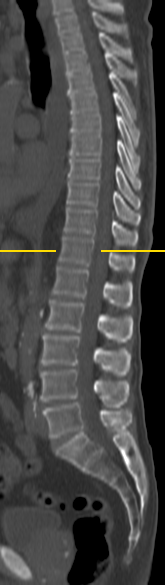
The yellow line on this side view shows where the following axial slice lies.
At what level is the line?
The line crosses the T12 vertebral body.
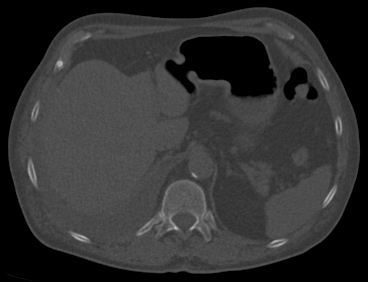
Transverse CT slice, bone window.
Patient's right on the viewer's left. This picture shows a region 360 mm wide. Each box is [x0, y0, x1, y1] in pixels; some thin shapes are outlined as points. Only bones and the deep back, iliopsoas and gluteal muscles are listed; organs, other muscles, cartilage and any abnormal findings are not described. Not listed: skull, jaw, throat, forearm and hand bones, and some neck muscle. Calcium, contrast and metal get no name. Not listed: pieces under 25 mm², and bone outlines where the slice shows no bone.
| Structure | Location |
|---|---|
| T12 vertebra | [156, 179, 210, 240] |
| left 8th rib | [316, 67, 327, 89] |
| left 9th rib | [336, 116, 341, 133] |
| left 10th rib | [324, 185, 337, 206] |
| left 11th rib | [268, 239, 287, 246] |
| left 12th rib | [206, 212, 215, 228] |
| right 8th rib | [54, 56, 63, 69] |
| right 9th rib | [31, 101, 38, 120] |
| right 10th rib | [28, 157, 36, 186] |
| right 11th rib | [68, 231, 89, 241] |
| right 12th rib | [136, 214, 160, 235] |
| left deep back muscles | [190, 236, 258, 261] |
| right deep back muscles | [116, 236, 178, 260] |